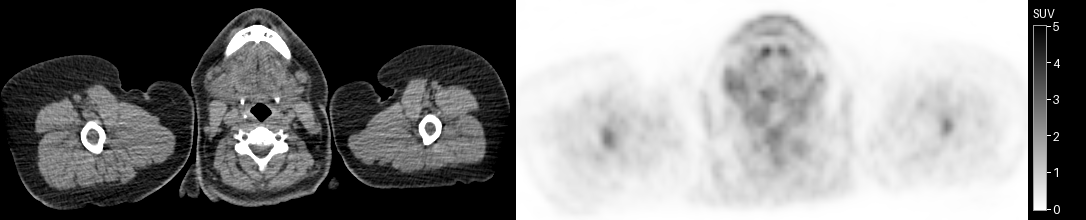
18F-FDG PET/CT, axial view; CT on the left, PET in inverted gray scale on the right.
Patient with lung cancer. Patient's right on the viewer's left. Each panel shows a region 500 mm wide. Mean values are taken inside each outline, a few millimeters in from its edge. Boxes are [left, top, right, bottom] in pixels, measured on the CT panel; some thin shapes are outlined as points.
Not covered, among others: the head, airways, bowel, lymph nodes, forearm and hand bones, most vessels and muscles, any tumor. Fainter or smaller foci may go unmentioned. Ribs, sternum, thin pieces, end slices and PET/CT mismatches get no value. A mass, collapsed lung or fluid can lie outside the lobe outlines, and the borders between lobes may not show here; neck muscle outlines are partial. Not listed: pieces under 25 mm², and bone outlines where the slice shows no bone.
Level of the middle cervical spine.
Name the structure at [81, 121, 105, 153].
Right humerus, SUVmean about 2.0.
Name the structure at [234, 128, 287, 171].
Cervical vertebra, SUVmean about 2.1.
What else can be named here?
Left humerus: [419, 115, 440, 145]; SUVmean about 1.7